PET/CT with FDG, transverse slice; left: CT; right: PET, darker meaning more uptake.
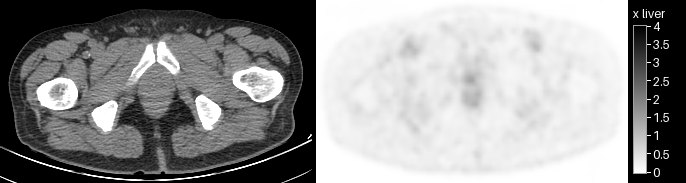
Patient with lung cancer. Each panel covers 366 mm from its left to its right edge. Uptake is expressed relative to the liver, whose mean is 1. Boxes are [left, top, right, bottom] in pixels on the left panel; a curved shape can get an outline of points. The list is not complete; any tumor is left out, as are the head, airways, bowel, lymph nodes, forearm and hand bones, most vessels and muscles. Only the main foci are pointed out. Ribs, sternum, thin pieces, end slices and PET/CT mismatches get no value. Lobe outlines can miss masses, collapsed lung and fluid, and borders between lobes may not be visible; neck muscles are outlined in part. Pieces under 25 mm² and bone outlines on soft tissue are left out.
The slice passes through the pelvis.
The left gluteus maximus is at [174, 109, 269, 157], mean uptake 0.3 times the liver's. Right gluteus maximus, [42, 119, 141, 156], mean uptake 0.3 times the liver's. The left iliopsoas is at [224, 44, 247, 64], mean uptake 0.3 times the liver's. Right iliopsoas, [67, 58, 85, 79], mean uptake 0.3 times the liver's. Left ischium, [196, 95, 220, 129], mean uptake 0.5 times the liver's. Left pubic bone [157, 41, 178, 74]: mean uptake 0.6 times the liver's. Right ischium [92, 101, 116, 131]: mean uptake 0.5 times the liver's. Right pubic bone: [129, 45, 154, 83]. The left femur is at [232, 66, 282, 101], mean uptake 0.2 times the liver's. Right femur, [35, 77, 77, 110], mean uptake 0.3 times the liver's.